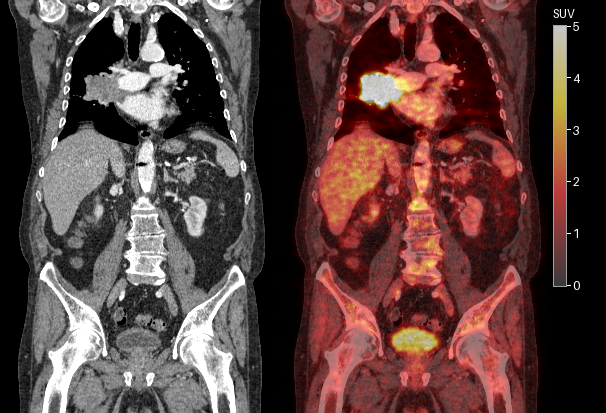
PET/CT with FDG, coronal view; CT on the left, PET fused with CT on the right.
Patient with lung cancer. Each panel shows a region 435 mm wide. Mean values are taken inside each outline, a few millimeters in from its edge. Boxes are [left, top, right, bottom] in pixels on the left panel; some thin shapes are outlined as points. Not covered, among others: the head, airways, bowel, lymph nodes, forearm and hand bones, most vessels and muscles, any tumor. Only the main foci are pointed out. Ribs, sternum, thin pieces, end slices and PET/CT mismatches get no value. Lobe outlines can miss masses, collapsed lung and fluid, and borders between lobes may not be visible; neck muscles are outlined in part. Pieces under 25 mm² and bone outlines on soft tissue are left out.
The plane lies in the middle of the trunk.
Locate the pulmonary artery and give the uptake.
At [117, 70, 148, 89] and [150, 62, 168, 76]; SUVmean about 2.2.
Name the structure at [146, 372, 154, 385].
Left inferior pubic (ischiopubic) ramus.
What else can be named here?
Right ribs: [115, 0, 125, 3] and [89, 7, 107, 26] and [75, 36, 84, 44] and [66, 56, 71, 65] and [65, 72, 69, 80] and [63, 85, 69, 93] and [62, 100, 67, 108] and [59, 117, 65, 126] and [51, 137, 56, 149] and [39, 167, 43, 175] and [35, 190, 39, 200]
Urinary bladder: [116, 327, 159, 351]; peak SUV 4.8 in this picture
Right femur: [42, 329, 100, 412]; SUVmean about 1.2
Left adrenal gland: [163, 167, 177, 181]
Sacrum: [154, 280, 161, 283]
Right gluteus minimus: [49, 291, 65, 341]; SUVmean about 1.1
Portal and splenic vein: [173, 156, 196, 168]
Right middle lobe: [68, 92, 90, 108]
Left iliac vein: [160, 283, 176, 315]; SUVmean about 1.4
Right kidney: [94, 196, 102, 219]
Left iliopsoas: outline 163,212 168,217 175,236 189,255 192,269 192,288 208,289 218,278 225,276 225,282 220,290 187,310 182,305 176,287 171,281 167,265 167,229 162,224 162,218 160,217; SUVmean about 0.8
Right inferior pubic (ischiopubic) ramus: [123, 371, 130, 385]
Spleen: outline 196,130 201,130 215,139 220,139 234,152 238,166 236,175 227,175 221,164 216,161 217,148 214,143 190,136; SUVmean about 1.7
Right upper lobe: [70, 17, 123, 91]; SUVmean about 0.6
Left humerus: [207, 0, 233, 9]; SUVmean about 0.6
Left lower lobe: [163, 100, 230, 138]; SUVmean about 0.7
Left ilium and acetabulum: outline 233,265 236,265 241,272 243,284 232,290 217,306 210,321 212,335 209,337 201,335 190,337 181,346 177,347 174,358 173,349 176,336 188,312 223,288; SUVmean about 1.8
Left kidney: [184, 196, 206, 236]; SUVmean about 1.7
Left ribs: outline 155,0 165,0 170,2 186,17 185,20 168,6 and [193, 29, 203, 36] and [206, 43, 211, 50] and [211, 57, 217, 66] and [216, 73, 222, 81] and [220, 90, 225, 97] and [223, 109, 229, 119] and [230, 130, 236, 141] and [240, 160, 245, 170] and [245, 193, 248, 203]
Left atrium: [121, 92, 164, 120]; SUVmean about 2.3
Inferior vena cava: [109, 146, 124, 176]
Left upper lobe: [157, 13, 222, 103]; SUVmean about 0.6
Left gluteus minimus: [213, 300, 228, 346]; SUVmean about 0.9
Right scapula: [77, 4, 82, 9]
Vertebrae (parts of five levels): [127, 0, 148, 11] and [132, 197, 153, 209] and [127, 214, 162, 234] and [126, 234, 167, 254] and [125, 255, 163, 276]; SUVmean about 2.0
Left femur: [179, 333, 234, 412]; SUVmean about 1.2
Right lower lobe: [60, 106, 136, 143]; SUVmean about 0.7
Left gluteus medius: [229, 287, 245, 344]; SUVmean about 1.0
Right iliac vein: [107, 277, 126, 305]; SUVmean about 1.3
Right humerus: [38, 0, 64, 21]; SUVmean about 1.2
Left clavicle: [177, 0, 186, 5]
Right ilium and acetabulum: outline 48,261 53,265 54,273 62,288 89,306 97,315 104,339 105,355 102,354 101,347 96,343 92,335 83,331 81,333 72,333 70,317 63,302 51,287 40,278 40,272; SUVmean about 1.8
Pancreas: [176, 165, 195, 183]; SUVmean about 1.8
Stomach: [162, 139, 185, 153]; SUVmean about 1.8
Right iliopsoas: outline 120,221 124,226 122,260 111,286 100,305 97,309 94,309 63,288 61,279 69,282 77,289 89,289 93,283 96,261 112,239 115,227; SUVmean about 0.8
Right clavicle: [88, 2, 98, 11]
Liver: [43, 131, 115, 234]; SUVmean about 2.2
Left scapula: [190, 0, 195, 1]
Right gluteus medius: [34, 283, 50, 348]; SUVmean about 1.2
Aorta: [137, 141, 153, 190] and [141, 44, 162, 60]; SUVmean about 1.9
An area of increased uptake lies in the chest, right of the midline, next to the right upper lobe and the right lower lobe, covering [83, 71, 125, 108]; peak over SUV 5, where the scale ends.